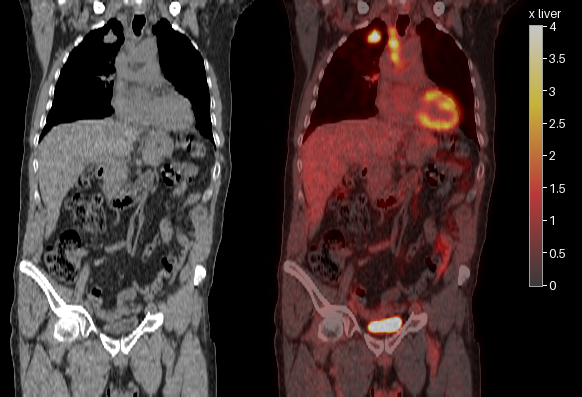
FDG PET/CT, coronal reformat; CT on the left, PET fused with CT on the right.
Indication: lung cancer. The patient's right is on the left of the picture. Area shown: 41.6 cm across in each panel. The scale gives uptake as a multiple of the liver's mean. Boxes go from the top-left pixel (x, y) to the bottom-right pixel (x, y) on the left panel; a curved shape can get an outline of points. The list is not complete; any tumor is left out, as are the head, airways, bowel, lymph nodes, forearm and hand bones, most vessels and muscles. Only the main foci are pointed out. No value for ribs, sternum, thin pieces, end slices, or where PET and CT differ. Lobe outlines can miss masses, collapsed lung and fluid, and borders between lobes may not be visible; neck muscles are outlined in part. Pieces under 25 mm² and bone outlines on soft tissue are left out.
The plane lies in the middle of the trunk.
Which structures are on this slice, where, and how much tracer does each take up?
On this slice:
Urinary bladder: (103, 316) to (137, 333); peak over 4 x liver, where the scale ends
Liver: (39, 119) to (141, 240); mean uptake on this slice 1.0 times the whole liver's mean
Left lower lobe: (196, 125) to (212, 140)
Right lower lobe: (40, 81) to (113, 137); mean uptake 0.3 times the liver's
Right middle lobe: (59, 66) to (113, 102); mean uptake 0.4 times the liver's
Left upper lobe: (152, 19) to (210, 127); mean uptake 0.3 times the liver's
Right upper lobe: (65, 19) to (123, 71); mean uptake 0.4 times the liver's
Pancreas: (102, 159) to (128, 196) and (143, 150) to (159, 168); mean uptake 0.7 times the liver's
Stomach: (144, 131) to (173, 158); mean uptake 0.8 times the liver's
Myocardium: outline (168, 91) (173, 91) (174, 94) (181, 94) (182, 97) (186, 97) (192, 106) (193, 121) (186, 130) (164, 130) (163, 127) (149, 124) (144, 118) (145, 113) (147, 113) (148, 116) (152, 116) (157, 122) (162, 122) (163, 125) (185, 124) (188, 118) (185, 103) (181, 102) (180, 99) (176, 99) (175, 96) (160, 99) (162, 94) (167, 94); peak uptake 2.9 times the liver's mean
Left atrium: (135, 91) to (140, 96)
Right atrium: (112, 88) to (141, 124); mean uptake 0.8 times the liver's
Left ventricle: (145, 97) to (187, 124); mean uptake 1.4 times the liver's
Right ventricle: (140, 119) to (148, 124)
Aorta: (134, 41) to (156, 62); mean uptake 0.7 times the liver's
Left external iliac or femoral artery: (149, 303) to (155, 308)
Right common iliac artery: (105, 241) to (123, 252)
Right external iliac artery: (85, 300) to (88, 302)
Left external iliac or femoral vein: (145, 306) to (154, 312)
Right external iliac or femoral vein: (86, 303) to (92, 312)
Inferior vena cava: (116, 119) to (125, 124)
Portal and splenic vein: (89, 156) to (118, 162)
Pulmonary artery: (126, 63) to (158, 80); mean uptake 0.7 times the liver's
Right gluteus medius: (18, 284) to (31, 327); mean uptake 0.4 times the liver's
Right gluteus minimus: (26, 275) to (45, 318); mean uptake 0.4 times the liver's
Left iliopsoas: (164, 278) to (193, 333); mean uptake 0.3 times the liver's
Right iliopsoas: (48, 269) to (86, 305) and (51, 344) to (63, 362); mean uptake 0.4 times the liver's
Left pubic bone: outline (157, 313) (161, 313) (161, 324) (155, 327) (154, 330) (144, 330) (127, 352) (122, 352) (122, 338) (128, 338) (129, 334) (136, 331) (146, 316) (156, 316); mean uptake 0.5 times the liver's
Left ilium: (194, 266) to (205, 283); mean uptake 0.3 times the liver's
Right ilium and acetabulum: outline (21, 263) (29, 263) (30, 266) (35, 266) (39, 274) (46, 278) (56, 296) (66, 306) (82, 306) (84, 312) (88, 313) (93, 322) (95, 330) (83, 337) (80, 328) (77, 327) (74, 321) (70, 321) (69, 318) (61, 318) (60, 315) (53, 312) (41, 284) (30, 274) (21, 271); mean uptake 0.5 times the liver's
Right pubic bone: (100, 334) to (118, 355); mean uptake 0.5 times the liver's
Left clavicle: (170, 3) to (179, 15)
Right clavicle: (94, 3) to (103, 12)
Right femur: (54, 319) to (78, 340); mean uptake 0.2 times the liver's
Right humerus: (59, 0) to (65, 2)
Vertebra: (136, 0) to (140, 2)
Right ribs: (93, 22) to (103, 27) and (75, 38) to (81, 46) and (63, 53) to (68, 62) and (55, 72) to (59, 77) and (49, 88) to (53, 96) and (47, 100) to (51, 108) and (40, 116) to (45, 127) and (34, 134) to (38, 146) and (34, 159) to (36, 171) and (34, 191) to (36, 196)
Left ribs: (172, 25) to (183, 33) and (193, 44) to (197, 49) and (204, 59) to (207, 68) and (207, 78) to (211, 87) and (210, 100) to (214, 108) and (211, 116) to (215, 124) and (213, 134) to (219, 146) and (213, 163) to (219, 177)
There is a focus of increased uptake in the right lung field, in or next to the right upper lobe (peak over 4 x liver, where the scale ends), at (102, 28) to (117, 43). An area of increased uptake lies in the chest, near the midline, next to the aorta and the right upper lobe, covering (123, 25) to (142, 68); peak uptake 3.9 times the liver's mean. A focus of increased uptake lies in the chest, near the midline, next to the right middle lobe and the right upper lobe, at (109, 75) to (112, 77); peak uptake 1.5 times the liver's mean.